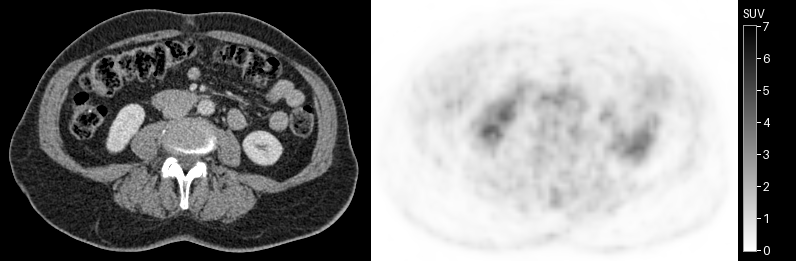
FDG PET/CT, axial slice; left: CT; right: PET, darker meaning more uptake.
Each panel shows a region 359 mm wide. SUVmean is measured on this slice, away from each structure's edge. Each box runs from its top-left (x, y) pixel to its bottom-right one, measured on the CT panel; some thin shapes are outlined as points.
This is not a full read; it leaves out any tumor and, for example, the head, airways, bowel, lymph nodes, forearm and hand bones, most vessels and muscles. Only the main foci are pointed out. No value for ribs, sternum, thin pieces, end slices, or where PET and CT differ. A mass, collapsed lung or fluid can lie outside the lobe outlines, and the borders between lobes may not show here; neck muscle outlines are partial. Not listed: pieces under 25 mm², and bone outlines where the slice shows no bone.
Abdomen.
Left kidney, (242, 130) to (281, 164), SUVmean 2.7. The right kidney is at (107, 104) to (144, 152), SUVmean 3.3. Aorta, (197, 99) to (213, 115), SUVmean 1.7. The inferior vena cava is at (162, 105) to (186, 117), SUVmean 1.5. Left deep back muscles, (191, 178) to (250, 220), SUVmean 1.1. Right deep back muscles (117, 173) to (176, 215): SUVmean 0.9. Left psoas (219, 132) to (240, 164): SUVmean 1.0. The right psoas is at (131, 122) to (163, 157), SUVmean 0.9. The vertebrae (parts of two levels) are at (205, 144) to (212, 151) and (162, 158) to (175, 177) and (197, 162) to (206, 177) and outline (173, 164) (180, 167) (184, 176) (194, 167) (201, 170) (201, 174) (190, 181) (187, 188) (187, 208) (184, 209) (181, 206) (179, 181) (175, 175) (168, 174).
Increased uptake in or close to the right kidney lies at (113, 127) to (123, 133) and (130, 114) to (135, 118); brightest of these: peak SUV 4.4 in this picture.